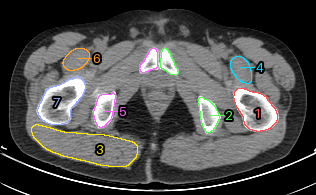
CT, axial slice, soft-tissue window.
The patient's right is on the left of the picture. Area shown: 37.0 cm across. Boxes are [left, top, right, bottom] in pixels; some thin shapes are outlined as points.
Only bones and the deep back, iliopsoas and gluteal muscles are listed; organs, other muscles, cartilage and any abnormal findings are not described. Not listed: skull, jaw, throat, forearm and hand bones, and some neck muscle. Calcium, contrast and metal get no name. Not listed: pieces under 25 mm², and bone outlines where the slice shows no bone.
Pelvic level.
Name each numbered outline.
1: left femur
2: left hip bone
3: right gluteus maximus
4: left iliopsoas
5: right hip bone
6: right iliopsoas
7: right femur
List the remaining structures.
Left gluteus maximus: [164, 133, 279, 168]